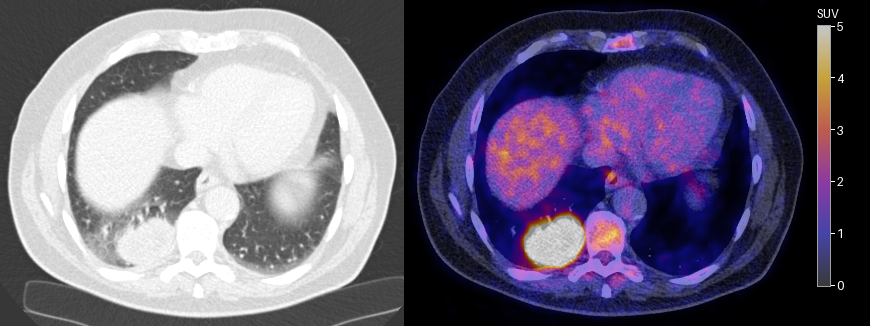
[18F]FDG PET/CT, axial view (lung window); left: CT; right: fused PET/CT.
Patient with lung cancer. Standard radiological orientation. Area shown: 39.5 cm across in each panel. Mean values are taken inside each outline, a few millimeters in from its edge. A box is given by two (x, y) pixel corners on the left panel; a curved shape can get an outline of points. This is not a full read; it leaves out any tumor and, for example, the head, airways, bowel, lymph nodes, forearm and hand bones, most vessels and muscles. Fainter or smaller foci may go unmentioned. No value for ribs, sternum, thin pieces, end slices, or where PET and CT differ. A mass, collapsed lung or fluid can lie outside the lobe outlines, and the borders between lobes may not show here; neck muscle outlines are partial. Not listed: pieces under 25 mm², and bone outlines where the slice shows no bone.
Level of the lung bases and upper abdomen.
Anatomy and uptake:
Liver: (76, 98)-(171, 208); SUVmean 2.3
Left lower lobe: (223, 165)-(342, 274); SUVmean 0.5, well below the liver
Right lower lobe: (129, 167)-(201, 222) and outline (76, 118) (86, 118) (75, 139) (73, 175) (77, 189) (87, 203) (85, 207) (91, 206) (113, 219) (122, 213) (130, 217) (114, 231) (110, 240) (107, 237) (112, 219) (106, 218) (98, 232) (87, 233) (83, 238) (70, 206) (67, 152) (73, 119) and (115, 259)-(125, 266) and (107, 243)-(114, 252); SUVmean 0.8, well below the liver
Right middle lobe: (75, 50)-(195, 118); SUVmean 0.4, well below the liver
Left upper lobe: (312, 112)-(343, 175); SUVmean 0.4, well below the liver
Spleen: (281, 195)-(291, 204)
Myocardium: outline (286, 78) (300, 79) (314, 92) (317, 108) (309, 131) (297, 149) (271, 171) (258, 174) (243, 171) (227, 154) (224, 133) (256, 93) (266, 85); SUVmean 1.6, below the liver
Right atrium: (173, 98)-(220, 157); SUVmean 1.9, below the liver
Left ventricle: (236, 85)-(309, 160); SUVmean 1.6, below the liver
Right ventricle: (192, 64)-(288, 134); SUVmean 1.7, below the liver
Aorta: (204, 185)-(238, 218); SUVmean 1.2, below the liver
Inferior vena cava: (175, 141)-(208, 166); SUVmean 1.5, below the liver
Left deep back muscles: (203, 275)-(252, 297); SUVmean 0.9
Right deep back muscles: (141, 273)-(192, 294); SUVmean 1.0
Right scapula: (42, 195)-(51, 212)
Sternum: (192, 35)-(228, 51)
Vertebrae (parts of two levels): (161, 212)-(233, 282) and (194, 284)-(201, 297); SUVmean 2.6
Right ribs: (110, 50)-(121, 61) and (62, 96)-(75, 129) and (58, 155)-(65, 189) and (62, 212)-(83, 249) and (99, 269)-(141, 279)
Left ribs: (335, 95)-(346, 128) and (344, 155)-(352, 181) and (327, 209)-(342, 238) and outline (306, 264) (309, 264) (309, 268) (294, 280) (285, 283) (264, 281) (264, 279) (285, 275)
Increased uptake in the chest, right of the midline, next to the right lower lobe and the spine covers (114, 212)-(176, 269) (peak above SUV 5, the top of the scale).